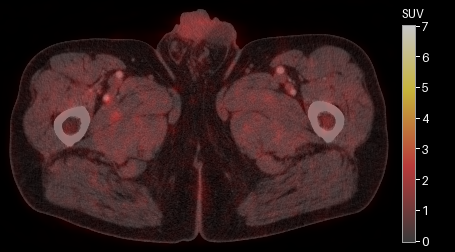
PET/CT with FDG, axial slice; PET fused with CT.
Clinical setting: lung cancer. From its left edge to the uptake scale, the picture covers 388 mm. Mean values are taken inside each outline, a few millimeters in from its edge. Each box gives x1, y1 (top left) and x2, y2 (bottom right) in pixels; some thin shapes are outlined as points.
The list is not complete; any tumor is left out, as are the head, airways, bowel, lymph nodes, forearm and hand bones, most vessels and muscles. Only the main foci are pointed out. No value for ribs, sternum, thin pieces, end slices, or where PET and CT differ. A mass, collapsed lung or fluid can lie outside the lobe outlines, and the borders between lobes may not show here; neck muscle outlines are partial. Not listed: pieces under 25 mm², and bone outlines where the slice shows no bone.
Upper thighs.
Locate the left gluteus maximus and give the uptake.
At x1=246 y1=153 x2=351 y2=218; SUVmean 0.5.
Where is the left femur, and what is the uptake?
At x1=308 y1=100 x2=344 y2=142; SUVmean 0.9.
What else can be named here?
Right gluteus maximus: x1=47 y1=159 x2=155 y2=223; SUVmean 0.5
Right femur: x1=54 y1=106 x2=89 y2=145; SUVmean 0.7